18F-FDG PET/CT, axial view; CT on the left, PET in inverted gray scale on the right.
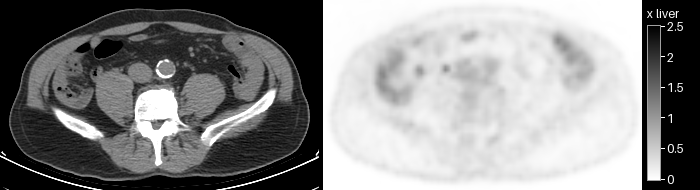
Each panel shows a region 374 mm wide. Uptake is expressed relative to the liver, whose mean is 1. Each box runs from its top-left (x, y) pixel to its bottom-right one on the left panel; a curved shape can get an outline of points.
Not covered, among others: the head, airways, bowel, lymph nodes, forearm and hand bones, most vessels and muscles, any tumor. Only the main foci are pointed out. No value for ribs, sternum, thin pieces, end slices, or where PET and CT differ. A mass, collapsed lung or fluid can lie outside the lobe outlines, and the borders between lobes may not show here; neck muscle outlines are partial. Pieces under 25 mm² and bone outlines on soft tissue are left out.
Lower abdomen, at the iliac crests.
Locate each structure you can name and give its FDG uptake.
The aorta is at (156, 59) to (174, 76), mean uptake 0.7 times the liver's. Inferior vena cava, (128, 63) to (151, 82), mean uptake 0.7 times the liver's. Left deep back muscles, (164, 134) to (204, 170), mean uptake 0.2 times the liver's. Right deep back muscles, (104, 136) to (153, 170), mean uptake 0.3 times the liver's. The left gluteus medius is at (225, 114) to (263, 136). Left psoas (184, 75) to (221, 116): mean uptake 0.2 times the liver's. Right psoas, (96, 72) to (132, 121), mean uptake 0.3 times the liver's. Left ilium outline (270, 91) (274, 96) (267, 108) (228, 129) (210, 145) (201, 138) (208, 127) (246, 111): mean uptake 0.3 times the liver's. Right ilium: (58, 112) to (92, 137). Vertebra (132, 89) to (189, 164): mean uptake 0.4 times the liver's.